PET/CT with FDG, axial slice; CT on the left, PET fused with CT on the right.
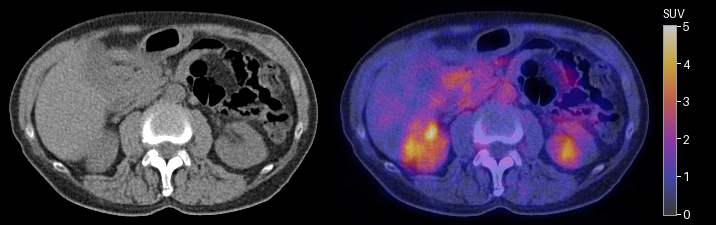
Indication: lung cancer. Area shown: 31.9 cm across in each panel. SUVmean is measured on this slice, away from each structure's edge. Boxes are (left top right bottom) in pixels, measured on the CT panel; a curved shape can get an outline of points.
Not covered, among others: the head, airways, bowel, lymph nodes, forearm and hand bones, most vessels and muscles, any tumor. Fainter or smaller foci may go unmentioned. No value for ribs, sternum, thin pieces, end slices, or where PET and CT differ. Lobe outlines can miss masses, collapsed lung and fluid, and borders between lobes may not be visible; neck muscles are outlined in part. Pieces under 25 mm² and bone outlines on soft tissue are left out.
Abdominal level.
Gallbladder at (89 44 101 54). Left kidney (215 121 265 168): SUVmean 2.2. The right kidney is at (97 140 107 154) and (106 150 113 157). The liver is at (35 44 105 159), SUVmean 1.4 outside the focus. The pancreas is at (126 64 159 89), SUVmean 2.1. Stomach, (142 27 191 56), SUVmean 0.4. Aorta (165 84 185 102): SUVmean 2.2. The inferior vena cava is at (135 90 156 103). Left deep back muscles (174 166 239 202): SUVmean 0.9. Right deep back muscles (89 167 158 202): SUVmean 0.8. Left psoas, (195 117 210 154), SUVmean 1.0. Right psoas, (120 115 139 152), SUVmean 0.9. The vertebrae (parts of two levels) are at (145 127 190 142) and (142 149 156 165) and (179 150 190 165) and (151 157 182 194). Right rib at (54 163 65 169). The left ribs are at (296 126 302 136) and (263 164 271 171).
A focus of increased uptake lies over the liver, at (95 127 105 139); peak SUV 4.9 in this picture.